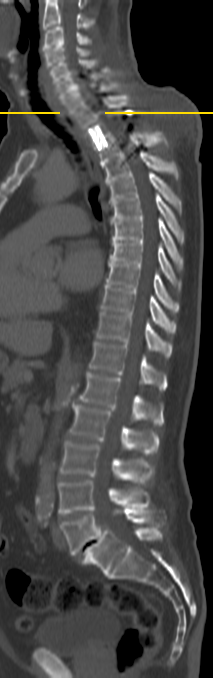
The yellow line on this side view shows where the following axial slice lies.
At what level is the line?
The line runs through the body of T1.
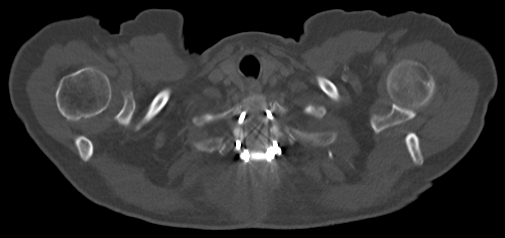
Transverse CT slice, bone window.
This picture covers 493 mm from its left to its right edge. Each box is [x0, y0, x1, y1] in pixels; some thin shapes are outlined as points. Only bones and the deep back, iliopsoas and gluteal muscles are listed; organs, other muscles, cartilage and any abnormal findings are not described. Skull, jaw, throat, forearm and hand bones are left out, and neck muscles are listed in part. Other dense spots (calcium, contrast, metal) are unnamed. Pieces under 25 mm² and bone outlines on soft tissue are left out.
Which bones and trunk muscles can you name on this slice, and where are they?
Part of C7 at [242, 94, 264, 106]. T1 vertebra: [237, 102, 278, 136] and [233, 127, 246, 133]. Part of T2 at [270, 128, 292, 143] and [219, 141, 232, 153] and [234, 130, 246, 140]. Left clavicle: [317, 77, 341, 103]. The right clavicle is at outline 164,90 168,90 169,94 161,109 151,120 135,130 133,125 142,118 155,97. The left humerus is at [386, 59, 436, 111]. The right humerus is at [55, 66, 111, 121]. Left scapula at [370, 103, 416, 132] and [405, 132, 422, 163]. The right scapula is at [106, 92, 134, 128] and [73, 135, 93, 160]. The left deep back muscles are at [279, 157, 293, 173]. Right deep back muscles at [219, 156, 241, 180]. Right ribs: [193, 112, 226, 126] and [196, 140, 220, 150]. The left ribs are at [303, 105, 324, 117] and [287, 129, 335, 146].